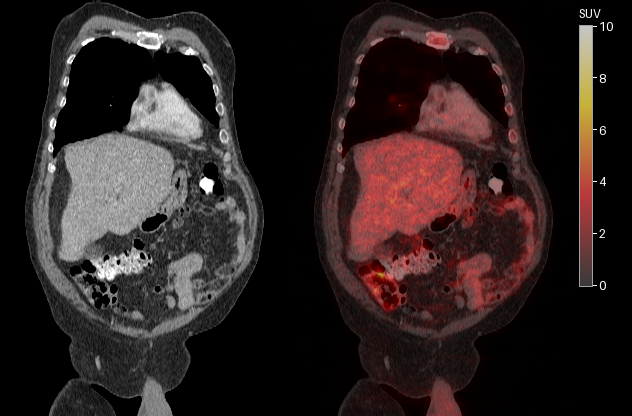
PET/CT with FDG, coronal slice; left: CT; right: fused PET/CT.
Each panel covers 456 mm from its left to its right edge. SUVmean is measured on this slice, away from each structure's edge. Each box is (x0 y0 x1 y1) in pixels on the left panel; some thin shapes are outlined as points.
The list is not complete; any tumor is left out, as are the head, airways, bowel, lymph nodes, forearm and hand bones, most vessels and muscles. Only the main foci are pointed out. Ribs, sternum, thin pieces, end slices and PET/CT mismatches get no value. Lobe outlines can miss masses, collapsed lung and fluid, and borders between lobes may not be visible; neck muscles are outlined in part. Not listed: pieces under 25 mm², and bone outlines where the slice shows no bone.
The plane lies in the front part of the trunk.
Anatomy and uptake:
- Gallbladder: (84 242 95 258)
- Liver: (58 135 173 259); SUVmean about 2.8
- Right lower lobe: outline 104,122 114,122 120,126 120,130 112,128 95,136 68,141 63,143 54,155 56,127 89,127 103,124; SUVmean about 0.3
- Right middle lobe: (56 77 136 126); SUVmean about 0.5
- Left upper lobe: (154 52 217 126); SUVmean about 0.2
- Right upper lobe: (70 37 155 91); SUVmean about 0.4
- Stomach: outline 178,172 184,172 186,178 187,192 184,200 171,212 167,220 159,228 154,231 142,231 138,226 140,219 149,214 157,204 167,200 170,196 172,180; SUVmean about 1.7
- Right atrium: (127 96 142 128); SUVmean about 1.4
- Right ventricle: (140 86 201 141); SUVmean about 1.6
- Sternum: (137 32 160 48)
- Right ribs: (82 39 92 46) and (68 54 74 63) and (64 77 69 85) and (60 97 65 106) and (49 118 55 128) and (48 144 53 151) and (48 165 55 171)
- Left ribs: (186 49 195 53) and (203 64 211 74) and (212 84 217 95) and (216 103 223 115) and (220 129 227 141)
There is also increased uptake at (86 270 95 278) and (84 287 88 291) (highest among them: peak SUV 6.4 in this picture), outside the named organs.